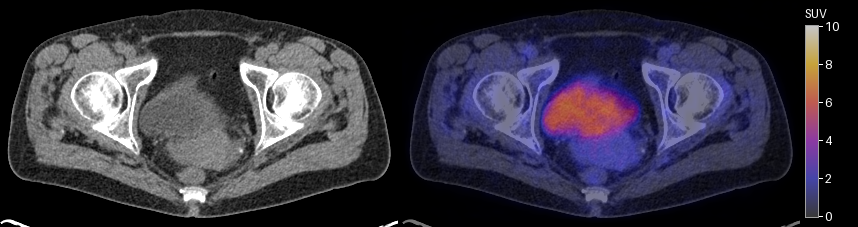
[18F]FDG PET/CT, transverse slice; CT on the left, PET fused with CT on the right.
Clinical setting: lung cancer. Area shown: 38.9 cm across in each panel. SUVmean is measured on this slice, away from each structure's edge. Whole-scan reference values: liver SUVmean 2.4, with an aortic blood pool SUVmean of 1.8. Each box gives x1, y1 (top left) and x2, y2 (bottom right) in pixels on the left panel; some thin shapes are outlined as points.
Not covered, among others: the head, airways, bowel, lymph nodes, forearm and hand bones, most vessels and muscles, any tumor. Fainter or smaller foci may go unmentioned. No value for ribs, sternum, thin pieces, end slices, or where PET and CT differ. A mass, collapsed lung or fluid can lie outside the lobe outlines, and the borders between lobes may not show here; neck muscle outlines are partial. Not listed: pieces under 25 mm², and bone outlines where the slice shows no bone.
The slice passes through the pelvis.
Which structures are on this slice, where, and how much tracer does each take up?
[{"structure": "urinary bladder", "location": "x1=140 y1=75 x2=218 y2=135", "uptake": "peak SUV 6.6 in this picture"}, {"structure": "left femoral artery", "location": "x1=268 y1=43 x2=278 y2=52"}, {"structure": "right femoral artery", "location": "x1=114 y1=43 x2=124 y2=52"}, {"structure": "left femoral vein", "location": "x1=254 y1=47 x2=269 y2=62"}, {"structure": "right femoral vein", "location": "x1=124 y1=46 x2=135 y2=57"}, {"structure": "left gluteus maximus", "location": "outline 356,129 363,133 360,148 347,162 305,169 240,195 221,192 224,184 233,178", "uptake": "SUVmean about 0.7"}, {"structure": "right gluteus maximus", "location": "outline 36,133 147,170 160,178 172,195 164,199 103,172 44,162 34,151", "uptake": "SUVmean about 0.6"}, {"structure": "left gluteus medius", "location": "x1=333 y1=113 x2=352 y2=135"}, {"structure": "right gluteus medius", "location": "x1=31 y1=90 x2=53 y2=132", "uptake": "SUVmean about 1.1"}, {"structure": "left gluteus minimus", "location": "x1=325 y1=84 x2=338 y2=115"}, {"structure": "right gluteus minimus", "location": "x1=50 y1=78 x2=61 y2=120"}, {"structure": "left iliopsoas", "location": "x1=271 y1=43 x2=315 y2=68", "uptake": "SUVmean about 0.8"}, {"structure": "right iliopsoas", "location": "x1=81 y1=43 x2=115 y2=65", "uptake": "SUVmean about 0.9"}, {"structure": "left hip bone around the acetabulum", "location": "outline 241,63 277,72 277,82 266,90 266,108 301,124 294,132 260,151 256,151 262,134 258,96 242,80", "uptake": "SUVmean about 1.2"}, {"structure": "right hip bone around the acetabulum", "location": "outline 151,58 157,59 157,72 140,87 133,104 130,129 137,143 137,152 134,152 93,126 99,119 107,118 117,110 121,112 127,106 127,90 114,80 114,73 146,63", "uptake": "SUVmean about 1.3"}, {"structure": "coccyx or lowest sacrum", "location": "x1=184 y1=186 x2=204 y2=200"}, {"structure": "left femur", "location": "x1=272 y1=72 x2=321 y2=122", "uptake": "SUVmean about 0.6"}, {"structure": "right femur", "location": "x1=70 y1=71 x2=121 y2=123", "uptake": "SUVmean about 0.8"}]
Increased uptake in or close to the urinary bladder lies at x1=142 y1=84 x2=233 y2=137; peak SUV 6.6 in this picture.